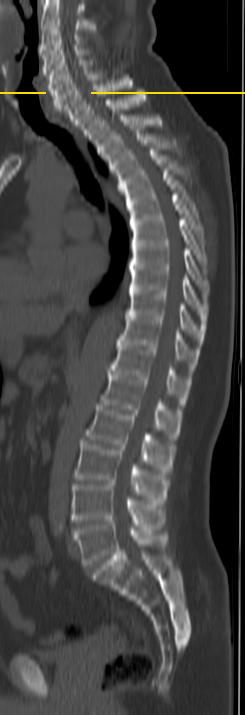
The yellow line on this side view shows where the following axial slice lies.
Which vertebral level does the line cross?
The line runs through the body of C6.
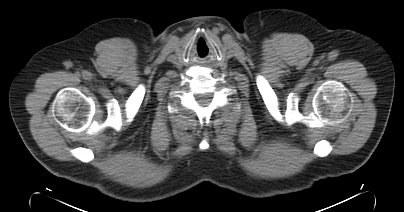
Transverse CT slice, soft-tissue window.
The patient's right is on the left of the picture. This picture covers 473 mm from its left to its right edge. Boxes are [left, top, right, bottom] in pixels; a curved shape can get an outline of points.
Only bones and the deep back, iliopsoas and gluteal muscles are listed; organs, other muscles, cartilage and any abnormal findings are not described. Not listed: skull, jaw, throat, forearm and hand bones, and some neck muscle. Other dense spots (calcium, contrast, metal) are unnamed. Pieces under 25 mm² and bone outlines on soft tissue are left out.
C6 vertebra: [182, 67, 224, 88]. Part of C7 at outline 192,86 199,89 212,88 211,91 192,93 195,102 201,107 207,107 216,92 225,88 234,92 226,96 227,101 224,104 211,111 208,122 201,123 193,109 185,106 178,96 170,95 177,91 191,93. Part of T1: [200, 141, 207, 148] and [168, 106, 176, 111]. Left clavicle: outline 259,77 265,80 276,97 277,107 284,116 285,122 278,120 269,110 258,86. Right clavicle at [123, 87, 143, 125]. Left humerus at [312, 81, 351, 125]. Right humerus at [52, 88, 95, 133]. The left scapula is at [284, 94, 324, 127] and [314, 140, 332, 155]. Right scapula: [84, 100, 122, 134] and [71, 147, 92, 161]. The left deep back muscles (part) are at [212, 109, 236, 143]. Right deep back muscles (part): [171, 110, 196, 143].